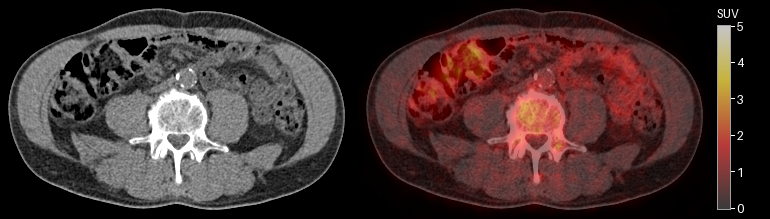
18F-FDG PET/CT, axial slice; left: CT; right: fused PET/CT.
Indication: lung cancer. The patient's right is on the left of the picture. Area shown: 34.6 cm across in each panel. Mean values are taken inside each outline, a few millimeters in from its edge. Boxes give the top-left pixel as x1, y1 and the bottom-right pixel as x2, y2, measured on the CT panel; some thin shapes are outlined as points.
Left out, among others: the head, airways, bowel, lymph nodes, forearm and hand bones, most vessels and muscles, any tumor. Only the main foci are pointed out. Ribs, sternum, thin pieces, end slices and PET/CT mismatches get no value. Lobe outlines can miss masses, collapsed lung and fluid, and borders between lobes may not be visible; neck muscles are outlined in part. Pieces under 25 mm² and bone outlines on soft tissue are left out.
Abdominal level.
Anatomy and uptake:
- Aorta: x1=176 y1=69 x2=195 y2=86; mean SUV 1.2
- Left paraspinal muscles: x1=184 y1=153 x2=249 y2=197; mean SUV 0.6
- Right paraspinal muscles: x1=98 y1=149 x2=172 y2=196; mean SUV 0.7
- Left psoas muscle: x1=209 y1=90 x2=245 y2=142; mean SUV 0.7
- Right psoas muscle: x1=107 y1=92 x2=148 y2=134; mean SUV 0.6
- Vertebrae (parts of two levels): outline 173,92 195,96 199,100 206,115 203,132 212,143 228,149 207,149 200,160 196,159 192,149 184,151 179,163 179,183 175,180 175,155 168,146 163,146 157,157 152,157 148,142 130,142 132,138 142,138 152,132 150,112 161,98 and x1=161 y1=149 x2=166 y2=156; mean SUV 2.1